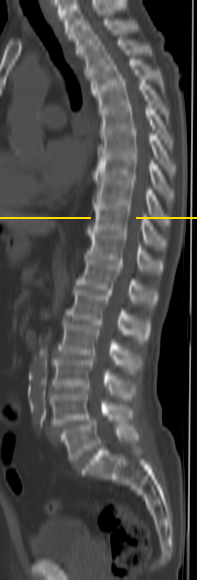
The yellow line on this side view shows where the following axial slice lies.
The line runs through the body of T10.
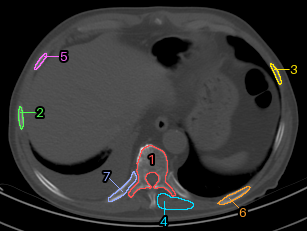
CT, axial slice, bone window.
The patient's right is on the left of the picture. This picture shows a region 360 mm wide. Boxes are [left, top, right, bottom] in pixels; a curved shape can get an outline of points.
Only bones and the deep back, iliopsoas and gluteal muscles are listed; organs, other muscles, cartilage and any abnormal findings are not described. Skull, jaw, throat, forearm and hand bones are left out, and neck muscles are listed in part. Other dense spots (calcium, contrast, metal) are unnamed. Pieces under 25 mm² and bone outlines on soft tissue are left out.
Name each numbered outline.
1: T10 vertebra
2: right 8th rib
3: left 7th rib
4: left deep back muscles
5: right 7th rib
6: left 9th rib
7: right 10th rib
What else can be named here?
Part of T9: [148, 192, 155, 206]
Left 8th rib: [274, 123, 283, 150]
Left 10th rib: [167, 172, 188, 197]
Right 9th rib: [34, 170, 70, 199]
Right deep back muscles: [111, 193, 148, 208]